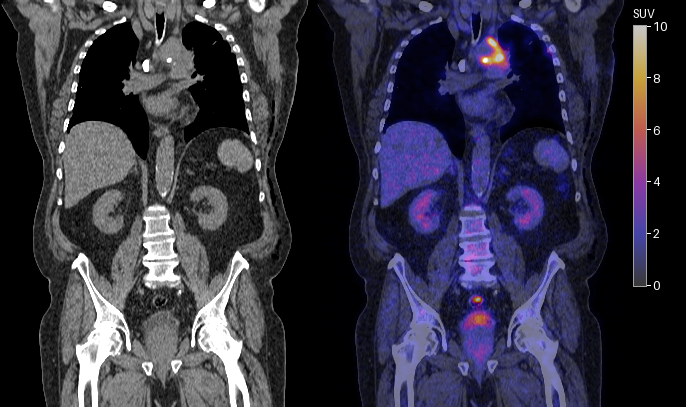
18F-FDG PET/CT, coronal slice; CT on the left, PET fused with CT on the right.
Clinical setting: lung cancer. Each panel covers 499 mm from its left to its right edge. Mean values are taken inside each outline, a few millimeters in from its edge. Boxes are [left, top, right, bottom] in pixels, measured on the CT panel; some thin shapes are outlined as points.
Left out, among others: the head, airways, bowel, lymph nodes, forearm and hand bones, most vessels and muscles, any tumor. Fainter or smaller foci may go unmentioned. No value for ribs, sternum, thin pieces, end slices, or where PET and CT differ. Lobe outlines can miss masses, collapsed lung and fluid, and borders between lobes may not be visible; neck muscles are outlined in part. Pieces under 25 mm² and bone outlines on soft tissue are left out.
The plane lies in the middle of the trunk.
| Structure | Location | Uptake |
|---|---|---|
| left adrenal | [185, 169, 192, 173] | - |
| right adrenal | [129, 161, 138, 173] | - |
| bladder | [143, 309, 176, 335] | SUV up to 7.1 here |
| left kidney | [190, 186, 227, 230] | mean SUV 2.8, above the liver |
| right kidney | [93, 189, 123, 233] | mean SUV 2.9, above the liver |
| liver | [63, 122, 135, 207] | mean SUV 2.1 |
| lower lobe of the left lung | [185, 92, 248, 142] | mean SUV 0.3, well below the liver |
| lower lobe of the right lung | [68, 98, 147, 158] | mean SUV 0.4, well below the liver |
| middle lobe of the right lung | [75, 88, 129, 104] | mean SUV 0.5, well below the liver |
| upper lobe of the left lung | [182, 23, 241, 100] | mean SUV 0.5, well below the liver |
| upper lobe of the right lung | [77, 23, 137, 95] | mean SUV 0.4, well below the liver |
| spleen | [216, 139, 252, 172] | mean SUV 1.8, similar to the liver |
| left lobe of the thyroid | [166, 2, 174, 20] | mean SUV 1.2, below the liver |
| right lobe of the thyroid | [144, 0, 153, 18] | mean SUV 1.4, below the liver |
| left atrium | [145, 90, 177, 115] | mean SUV 1.6, below the liver |
| aorta | [155, 135, 173, 192] and [159, 43, 185, 59] | mean SUV 1.8 outside the focus, similar to the liver |
| left iliac vein | [176, 281, 184, 290] | - |
| pulmonary artery | [127, 75, 161, 91] and [171, 60, 189, 78] | mean SUV 1.3, below the liver |
| left gluteus medius | [238, 270, 260, 329] | mean SUV 0.8 |
| right gluteus medius | [60, 272, 81, 348] | mean SUV 1.1 |
| left gluteus minimus | [227, 283, 240, 333] | mean SUV 0.8 |
| right gluteus minimus | [77, 283, 93, 338] | mean SUV 0.9 |
| left iliopsoas muscle | outline 176,214 182,219 185,232 194,236 203,248 207,283 218,272 221,272 229,261 231,264 226,282 205,305 197,305 194,293 181,267 180,255 175,243 176,231 173,226 173,218 | mean SUV 1.0 |
| right iliopsoas muscle | [90, 219, 140, 307] | mean SUV 1.1 |
| left iliac bone and acetabulum | outline 235,251 238,251 242,258 245,259 248,267 246,269 244,267 238,272 229,287 229,293 223,308 223,316 226,323 222,327 221,325 210,323 201,331 197,331 194,344 191,346 192,326 197,313 213,299 227,282 | mean SUV 1.6 |
| left ischiopubic ramus | [171, 360, 181, 372] | mean SUV 1.3 |
| right iliac bone and acetabulum | outline 79,253 83,253 87,259 88,275 93,286 121,313 128,328 129,350 126,339 121,335 117,335 114,331 97,331 94,327 97,313 93,298 82,274 76,267 72,267 72,263 | mean SUV 1.5 |
| right ischiopubic ramus | [141, 362, 151, 374] | mean SUV 1.3 |
| left clavicle | [204, 0, 213, 8] | - |
| right clavicle | [103, 2, 115, 10] | mean SUV 0.7 |
| left femur | [199, 323, 249, 406] | mean SUV 1.0 |
| right femur | [76, 326, 121, 406] | mean SUV 1.0 |
| left humerus | [249, 0, 264, 12] | mean SUV 0.4 |
| right humerus | [43, 0, 54, 8] | - |
| vertebrae (parts of four levels) | [148, 204, 163, 209] and [143, 216, 171, 235] and [143, 238, 175, 260] and [143, 261, 178, 280] | mean SUV 2.7 |
| right ribs | [113, 19, 125, 23] and [96, 30, 104, 35] and [85, 41, 91, 46] and [80, 53, 85, 57] and [74, 66, 79, 72] and [71, 83, 76, 91] and [68, 99, 73, 110] and [63, 120, 68, 132] and [59, 143, 62, 151] and [57, 169, 61, 177] and [58, 199, 61, 203] | - |
| left ribs | [195, 15, 206, 22] and [214, 24, 225, 29] and [227, 36, 232, 40] and [233, 45, 238, 52] and [237, 58, 243, 65] and [241, 73, 246, 82] and [243, 90, 248, 100] and [246, 111, 250, 121] and [251, 131, 255, 143] and [256, 159, 260, 170] and [260, 191, 263, 200] | - |
Increased uptake in or close to the bladder lies at [149, 311, 172, 325]; SUV up to 7.1 here. Increased uptake in or close to the left kidney lies at [204, 218, 211, 222]; SUV up to 4.6 here. Increased uptake in or close to the right kidney lies at [101, 214, 106, 218], [104, 197, 110, 205] and [107, 223, 110, 226]; highest among them: SUV up to 5.1 here.
Focal uptake at the edge of the aorta, at [161, 36, 193, 68]: peak above the display maximum of SUV 10. Focal uptake in the chest, left of the midline, next to the upper lobe of the left lung and a left rib, at [229, 49, 235, 55]: SUV up to 3.3 here.
There is also increased uptake at [155, 296, 165, 303] (peak above the display maximum of SUV 10).